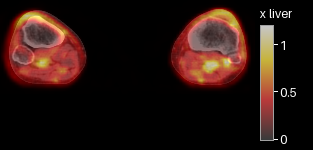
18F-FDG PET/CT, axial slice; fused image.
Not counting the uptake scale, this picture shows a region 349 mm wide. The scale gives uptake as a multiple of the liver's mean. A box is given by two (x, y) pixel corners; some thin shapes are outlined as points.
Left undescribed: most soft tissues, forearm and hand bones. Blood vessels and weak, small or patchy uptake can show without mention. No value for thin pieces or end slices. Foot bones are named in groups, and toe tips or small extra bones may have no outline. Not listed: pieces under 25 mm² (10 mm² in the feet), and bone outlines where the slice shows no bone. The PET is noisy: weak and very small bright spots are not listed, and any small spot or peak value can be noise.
At or near the knees.
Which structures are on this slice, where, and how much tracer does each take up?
Left fibula: (227, 51)-(241, 63). Right fibula, (13, 46)-(33, 64), mean uptake 0.2 times the liver's. Left tibia, (188, 17)-(238, 55), mean uptake 0.1 times the liver's. Right tibia (22, 16)-(64, 47): mean uptake 0.2 times the liver's.